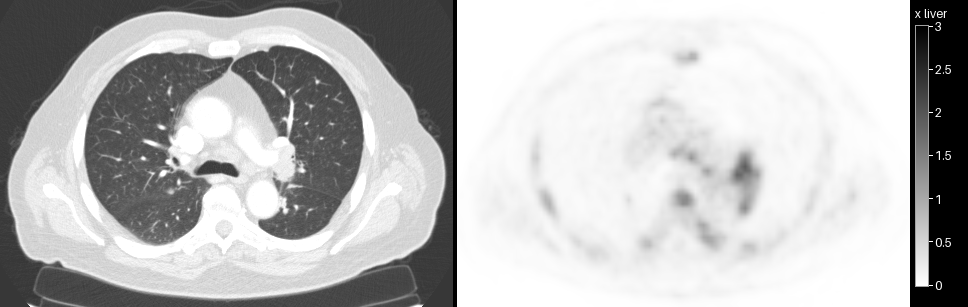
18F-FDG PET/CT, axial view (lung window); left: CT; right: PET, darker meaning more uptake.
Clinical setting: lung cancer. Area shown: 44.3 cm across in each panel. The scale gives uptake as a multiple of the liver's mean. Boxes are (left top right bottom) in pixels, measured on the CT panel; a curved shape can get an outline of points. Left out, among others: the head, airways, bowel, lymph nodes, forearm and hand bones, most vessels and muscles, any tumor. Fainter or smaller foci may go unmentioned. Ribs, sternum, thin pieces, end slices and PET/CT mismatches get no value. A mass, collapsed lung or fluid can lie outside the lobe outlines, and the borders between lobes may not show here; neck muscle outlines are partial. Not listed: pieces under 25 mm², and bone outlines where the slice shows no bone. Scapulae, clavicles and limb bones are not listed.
Chest.
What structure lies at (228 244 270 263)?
Left deep back muscles, mean uptake 0.2 times the liver's.
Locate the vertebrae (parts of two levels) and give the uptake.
At (205 187 240 209) and outline 211,213 235,216 241,227 263,242 264,249 234,238 207,241 187,254 185,244 204,231 and (219 242 230 252); mean uptake 0.5 times the liver's.
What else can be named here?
Left ribs: (288 36 329 61) and (364 113 374 154) and (351 175 364 210) and outline 242,212 262,231 285,241 301,241 327,232 330,235 310,249 269,247 240,222
Pulmonary artery: (234 121 277 164)
Right lower lobe: (111 178 210 244); mean uptake 0.1 times the liver's
Right ribs: (128 42 158 60) and (74 115 86 164) and (81 184 100 220) and outline 204,213 206,225 178,250 137,257 122,249 116,241 116,238 121,238 147,247 165,248 188,234
Left lower lobe: (259 181 341 238); mean uptake 0.2 times the liver's
Right deep back muscles: (178 244 218 266); mean uptake 0.2 times the liver's
Sternum: (209 40 239 55)
Aorta: (190 98 232 137) and (247 181 277 217); mean uptake 0.3 times the liver's
Right upper lobe: (84 51 232 214); mean uptake 0.1 times the liver's
Left upper lobe: (231 45 363 198); mean uptake 0.1 times the liver's
Focal uptake in the chest, left of the midline, next to the left upper lobe, at (277 157 294 180): peak uptake 1.8 times the liver's mean.